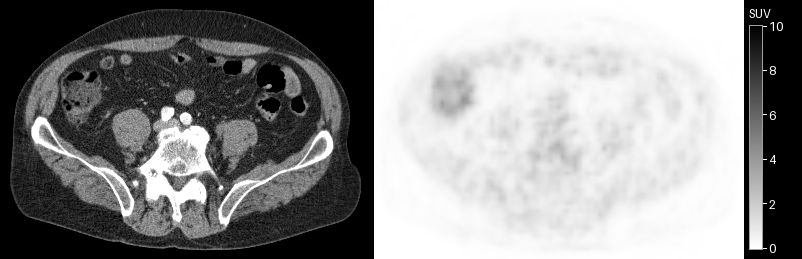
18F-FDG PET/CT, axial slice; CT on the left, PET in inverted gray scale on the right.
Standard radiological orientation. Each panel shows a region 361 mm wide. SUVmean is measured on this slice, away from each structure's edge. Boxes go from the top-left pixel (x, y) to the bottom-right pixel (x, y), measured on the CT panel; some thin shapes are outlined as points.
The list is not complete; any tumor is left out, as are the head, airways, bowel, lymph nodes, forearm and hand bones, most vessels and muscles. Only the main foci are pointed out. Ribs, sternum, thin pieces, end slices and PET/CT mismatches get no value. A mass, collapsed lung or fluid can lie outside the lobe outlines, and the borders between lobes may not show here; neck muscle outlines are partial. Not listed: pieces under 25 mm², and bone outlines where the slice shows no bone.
Pelvis.
| Structure | Location | Uptake |
|---|---|---|
| left common iliac artery | (180, 113) to (193, 125) | - |
| right common iliac artery | (161, 107) to (173, 120) | - |
| left common iliac vein | (166, 120) to (179, 128) | - |
| right common iliac vein | (152, 120) to (165, 131) | - |
| left deep back muscles | (185, 204) to (217, 236) | SUVmean 0.8 |
| right deep back muscles | (134, 197) to (171, 234) | SUVmean 1.1 |
| left gluteus medius | outline (318, 161) (325, 161) (324, 174) (307, 191) (264, 211) (244, 216) (237, 214) (238, 206) (255, 190) (283, 176) (301, 172) | SUVmean 0.8 |
| right gluteus medius | outline (38, 149) (50, 150) (99, 176) (113, 193) (114, 205) (108, 208) (81, 197) (43, 162) | SUVmean 0.9 |
| left psoas | (218, 121) to (254, 159) | SUVmean 1.2 |
| left iliacus | outline (311, 136) (307, 151) (297, 162) (259, 177) (243, 177) (243, 173) (260, 164) (282, 160) | SUVmean 0.8 |
| right psoas | (114, 110) to (148, 151) | SUVmean 1.1 |
| right iliacus | (89, 156) to (108, 163) | - |
| left ilium | outline (320, 130) (327, 130) (333, 143) (325, 157) (255, 186) (234, 207) (227, 225) (220, 223) (218, 209) (235, 184) (264, 180) (278, 170) (299, 163) | SUVmean 1.0 |
| right ilium | outline (37, 116) (47, 120) (56, 139) (66, 149) (95, 166) (113, 170) (124, 181) (133, 198) (133, 209) (128, 216) (123, 216) (114, 190) (102, 175) (70, 155) (35, 142) (31, 130) | SUVmean 0.9 |
| sacrum | (132, 181) to (137, 186) | - |
| vertebra | (140, 127) to (208, 175) and outline (158, 178) (167, 181) (174, 192) (179, 193) (191, 183) (199, 190) (199, 200) (186, 199) (179, 203) (179, 220) (172, 217) (174, 207) (165, 194) (156, 199) (151, 197) | SUVmean 1.7 |